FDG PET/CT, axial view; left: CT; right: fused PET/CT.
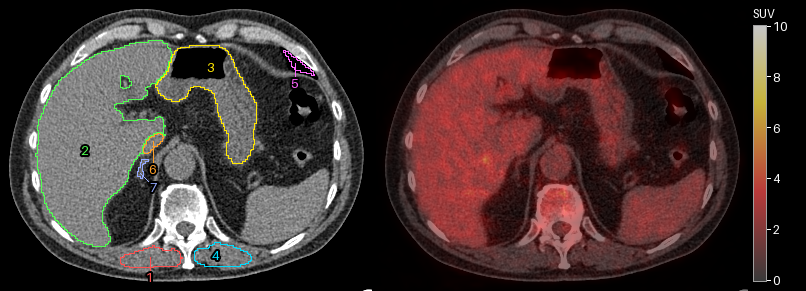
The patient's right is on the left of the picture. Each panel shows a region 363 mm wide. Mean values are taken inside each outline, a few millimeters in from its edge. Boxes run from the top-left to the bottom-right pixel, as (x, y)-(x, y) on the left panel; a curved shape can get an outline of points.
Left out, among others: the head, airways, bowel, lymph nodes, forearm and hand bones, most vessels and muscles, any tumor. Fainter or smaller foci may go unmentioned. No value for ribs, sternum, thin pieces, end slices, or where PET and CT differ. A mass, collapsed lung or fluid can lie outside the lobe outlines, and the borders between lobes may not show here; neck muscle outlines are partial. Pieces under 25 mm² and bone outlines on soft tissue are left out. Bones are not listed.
Abdomen.
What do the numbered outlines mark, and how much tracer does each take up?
1: right deep back muscles, SUVmean 0.8
2: liver, SUVmean 2.7
3: stomach, SUVmean 1.6
4: left deep back muscles, SUVmean 0.9
5: left upper lobe
6: inferior vena cava
7: right adrenal gland
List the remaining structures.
Spleen: (243, 168)-(328, 244); SUVmean 1.9
Aorta: (164, 148)-(194, 179); SUVmean 1.7
Portal and splenic vein: (140, 111)-(145, 118)